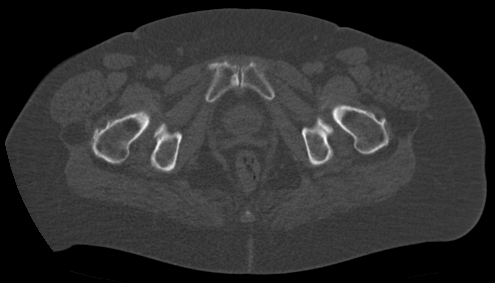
Axial CT, bone window.
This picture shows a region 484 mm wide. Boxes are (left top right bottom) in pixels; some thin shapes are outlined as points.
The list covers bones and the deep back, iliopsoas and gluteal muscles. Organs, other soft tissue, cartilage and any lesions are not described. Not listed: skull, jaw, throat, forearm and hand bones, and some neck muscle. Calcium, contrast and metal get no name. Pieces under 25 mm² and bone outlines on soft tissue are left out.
The slice passes through the pelvis.
Anatomy:
- Left ischium: (302 120 332 165)
- Left pubic bone: (241 60 274 99)
- Right ischium: (150 131 180 172)
- Right pubic bone: (204 60 238 102)
- Coccyx or lowest sacrum: (244 211 251 221)
- Left femur: (322 98 389 154)
- Right femur: (91 105 154 163)
- Left gluteus maximus: (269 151 410 228)
- Right gluteus maximus: (71 161 223 227)
- Left iliopsoas: (326 77 359 99)
- Right iliopsoas: (121 83 150 105)